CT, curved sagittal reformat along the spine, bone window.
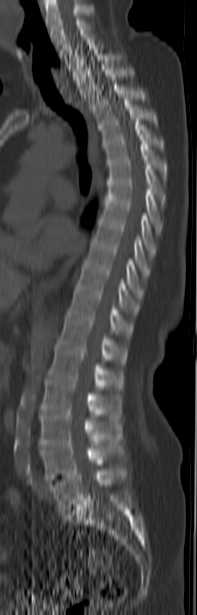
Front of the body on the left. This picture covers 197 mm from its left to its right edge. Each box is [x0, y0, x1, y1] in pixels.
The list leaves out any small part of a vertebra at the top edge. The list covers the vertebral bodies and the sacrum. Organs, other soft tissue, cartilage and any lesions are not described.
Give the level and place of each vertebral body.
C2 at [46, 0, 60, 29] (cut by the top edge). The C3 vertebra is at [50, 25, 62, 39]. The C4 vertebra is at [56, 40, 69, 49]. The C5 vertebra is at [66, 50, 80, 65]. C6: [73, 65, 89, 76]. The C7 vertebra is at [79, 75, 94, 94]. T1: [88, 90, 103, 106]. T2 at [95, 108, 113, 124]. T3: [101, 125, 121, 144]. T4: [106, 145, 126, 164]. The T5 vertebra is at [109, 165, 130, 184]. T6: [108, 185, 130, 204]. T7 at [103, 200, 128, 224]. T8: [95, 225, 121, 245]. T9 at [88, 245, 114, 269]. T10: [77, 269, 106, 294]. T11: [70, 290, 99, 319]. The T12 vertebra is at [61, 320, 89, 349]. L1: [52, 350, 81, 379]. L2 at [42, 380, 73, 409]. L3 at [41, 415, 70, 444]. L4: [42, 445, 75, 479]. L5 at [53, 475, 83, 509]. Sacrum and coccyx: [66, 495, 149, 599].